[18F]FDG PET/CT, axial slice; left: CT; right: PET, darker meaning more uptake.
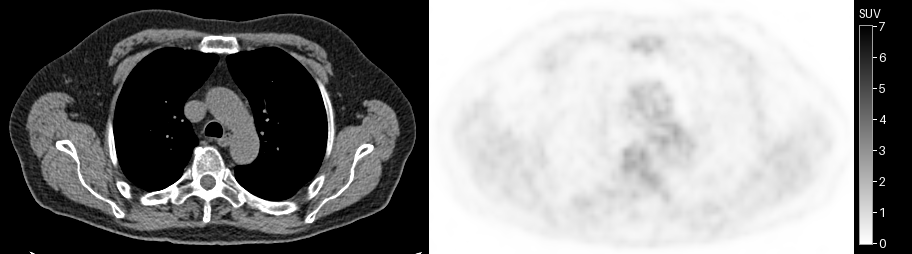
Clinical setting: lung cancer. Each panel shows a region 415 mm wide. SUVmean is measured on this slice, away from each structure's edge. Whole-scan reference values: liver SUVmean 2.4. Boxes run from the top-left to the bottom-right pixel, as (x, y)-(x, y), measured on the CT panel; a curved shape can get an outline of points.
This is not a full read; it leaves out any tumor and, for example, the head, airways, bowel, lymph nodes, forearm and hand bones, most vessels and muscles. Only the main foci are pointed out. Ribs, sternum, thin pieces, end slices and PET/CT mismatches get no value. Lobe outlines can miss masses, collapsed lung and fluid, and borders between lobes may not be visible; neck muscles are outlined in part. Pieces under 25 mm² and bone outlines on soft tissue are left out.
Thoracic level.
Anatomy and uptake:
- Left lower lobe: (236, 171)-(301, 200); SUVmean about 0.5, well below the liver
- Left upper lobe: (227, 48)-(326, 184); SUVmean about 0.4, well below the liver
- Right upper lobe: (114, 48)-(217, 190); SUVmean about 0.4, well below the liver
- Aorta: (207, 87)-(258, 164); SUVmean about 1.4, below the liver
- Left deep back muscles: (213, 201)-(246, 221); SUVmean about 0.5
- Right deep back muscles: (171, 199)-(201, 220); SUVmean about 0.7
- Left scapula: outline (364, 144) (371, 145) (372, 149) (356, 162) (353, 177) (346, 188) (327, 200) (311, 221) (306, 221) (306, 218) (325, 199) (336, 194) (348, 182) (355, 153)
- Right scapula: outline (62, 140) (72, 143) (84, 182) (98, 195) (114, 203) (123, 213) (122, 216) (116, 216) (107, 201) (93, 194) (81, 182) (74, 158) (56, 146) (56, 143)
- Sternum: (201, 36)-(237, 53)
- Vertebrae (parts of two levels): (171, 147)-(243, 206) and (204, 202)-(209, 221); SUVmean about 1.6
- Right ribs: (110, 128)-(116, 164) and outline (188, 170) (189, 177) (177, 184) (173, 196) (164, 203) (147, 204) (142, 201) (147, 194) (164, 190) (177, 183) and (117, 182)-(130, 197)
- Left ribs: outline (319, 84) (326, 93) (330, 113) (332, 114) (332, 143) (327, 155) (327, 110) (325, 109) and outline (227, 170) (250, 195) (268, 202) (289, 202) (295, 207) (289, 212) (271, 213) (245, 202) (225, 180) and (308, 176)-(323, 198)